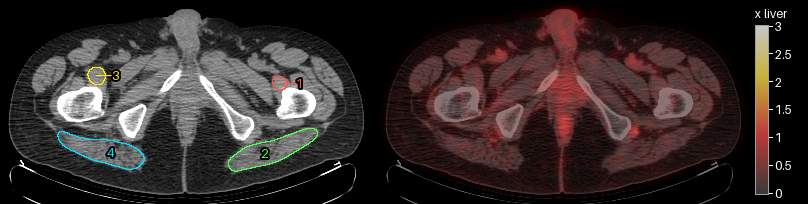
18F-FDG PET/CT, axial slice; CT on the left, PET fused with CT on the right.
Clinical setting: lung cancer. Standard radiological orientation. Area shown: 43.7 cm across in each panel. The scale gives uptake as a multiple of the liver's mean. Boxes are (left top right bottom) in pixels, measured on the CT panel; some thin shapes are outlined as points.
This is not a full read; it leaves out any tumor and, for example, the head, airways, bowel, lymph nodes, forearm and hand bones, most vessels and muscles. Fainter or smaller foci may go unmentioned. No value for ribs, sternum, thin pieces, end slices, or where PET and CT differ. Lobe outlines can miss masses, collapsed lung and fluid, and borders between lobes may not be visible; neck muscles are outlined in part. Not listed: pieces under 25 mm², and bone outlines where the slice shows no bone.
The slice passes through the pelvis.
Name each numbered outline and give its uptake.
1: left iliopsoas
2: left gluteus maximus, mean uptake 0.3 times the liver's
3: right iliopsoas, mean uptake 0.3 times the liver's
4: right gluteus maximus, mean uptake 0.3 times the liver's
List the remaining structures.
Left inferior pubic (ischiopubic) ramus and ischium: outline 199,74 230,107 252,120 253,127 245,139 238,139 232,134 228,118 209,96 198,79; mean uptake 0.1 times the liver's
Right ischium: (119 104 145 137); mean uptake 0.2 times the liver's
Right pubic bone: (160 70 180 92)
Left femur: (277 87 315 118); mean uptake 0.2 times the liver's
Right femur: (57 86 102 122); mean uptake 0.2 times the liver's